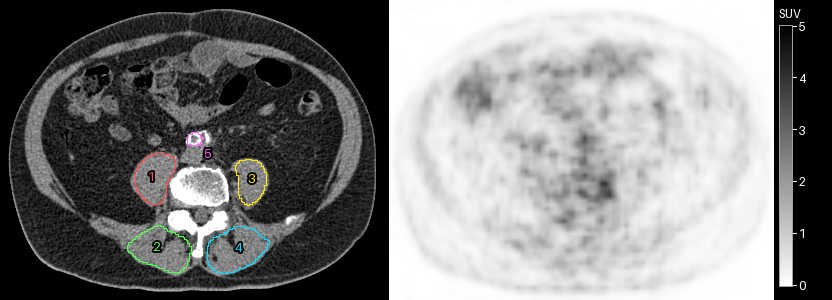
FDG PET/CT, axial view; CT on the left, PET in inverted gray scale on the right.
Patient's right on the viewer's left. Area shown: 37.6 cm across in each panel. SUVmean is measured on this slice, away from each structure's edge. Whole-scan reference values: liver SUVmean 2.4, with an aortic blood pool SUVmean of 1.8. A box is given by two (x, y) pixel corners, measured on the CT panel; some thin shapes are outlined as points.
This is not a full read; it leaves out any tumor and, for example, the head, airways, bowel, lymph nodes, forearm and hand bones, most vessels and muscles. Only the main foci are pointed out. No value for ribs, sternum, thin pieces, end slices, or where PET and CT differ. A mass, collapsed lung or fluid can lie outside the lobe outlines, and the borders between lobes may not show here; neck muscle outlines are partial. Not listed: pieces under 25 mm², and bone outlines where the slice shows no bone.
Lower abdomen, at the iliac crests.
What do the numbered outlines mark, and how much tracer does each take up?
1: right psoas, SUVmean about 1.3
2: right deep back muscles, SUVmean about 1.1
3: left psoas, SUVmean about 1.0
4: left deep back muscles, SUVmean about 0.9
5: right common iliac artery
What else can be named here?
Left common iliac artery: (204, 134)-(211, 145)
Left ilium: (282, 214)-(301, 225)
Vertebrae (parts of two levels): (170, 166)-(227, 205) and (168, 211)-(187, 225) and (213, 211)-(227, 221) and (175, 217)-(195, 233) and outline (215, 217) (224, 223) (224, 227) (202, 236) (201, 255) (193, 255) (193, 251) (198, 245) (198, 229) (211, 222); SUVmean about 2.4